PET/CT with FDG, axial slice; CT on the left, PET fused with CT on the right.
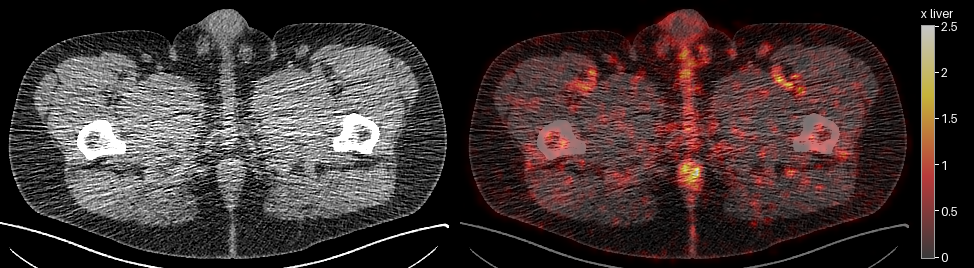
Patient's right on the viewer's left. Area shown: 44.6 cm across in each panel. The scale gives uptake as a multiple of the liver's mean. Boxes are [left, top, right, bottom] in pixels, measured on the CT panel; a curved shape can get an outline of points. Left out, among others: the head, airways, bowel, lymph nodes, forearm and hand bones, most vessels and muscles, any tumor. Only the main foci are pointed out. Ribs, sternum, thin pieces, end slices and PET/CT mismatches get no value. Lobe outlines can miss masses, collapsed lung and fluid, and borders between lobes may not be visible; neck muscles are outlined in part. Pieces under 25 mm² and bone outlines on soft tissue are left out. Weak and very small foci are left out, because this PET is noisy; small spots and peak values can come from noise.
Level of the upper thighs, below the pelvic bones.
[{"structure": "left gluteus maximus", "location": "[267, 165, 392, 218]", "uptake": "mean uptake 0.2 times the liver's"}, {"structure": "right gluteus maximus", "location": "[70, 171, 194, 222]", "uptake": "mean uptake 0.2 times the liver's"}, {"structure": "left femur", "location": "[333, 113, 379, 153]", "uptake": "mean uptake 0.4 times the liver's"}, {"structure": "right femur", "location": "[77, 119, 125, 159]", "uptake": "mean uptake 0.5 times the liver's"}]